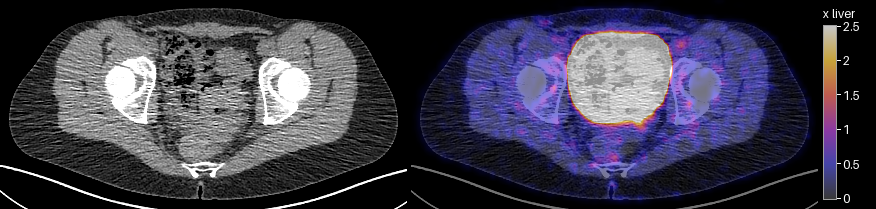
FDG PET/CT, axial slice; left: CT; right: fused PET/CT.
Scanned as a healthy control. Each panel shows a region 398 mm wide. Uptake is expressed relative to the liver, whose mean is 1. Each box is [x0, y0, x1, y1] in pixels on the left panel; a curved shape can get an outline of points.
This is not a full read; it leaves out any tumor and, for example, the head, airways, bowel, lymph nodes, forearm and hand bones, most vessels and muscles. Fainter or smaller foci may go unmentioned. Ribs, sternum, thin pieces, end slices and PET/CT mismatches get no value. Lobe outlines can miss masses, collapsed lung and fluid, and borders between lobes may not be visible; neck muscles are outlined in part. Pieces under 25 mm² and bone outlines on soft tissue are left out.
Pelvis.
Anatomy and uptake:
- Left external iliac or femoral artery: [267, 39, 274, 47]
- Right external iliac or femoral artery: [143, 37, 151, 42]
- Left external iliac or femoral vein: [256, 42, 268, 55]
- Right external iliac or femoral vein: [149, 40, 157, 52]
- Left gluteus maximus: outline 347,103 348,121 339,136 295,148 251,169 233,167 236,157 252,143 276,131 331,113; mean uptake 0.3 times the liver's
- Right gluteus maximus: outline 59,99 146,137 171,157 180,170 177,173 163,172 120,145 70,132 59,118; mean uptake 0.3 times the liver's
- Left gluteus medius: [316, 49, 352, 115]; mean uptake 0.4 times the liver's
- Right gluteus medius: [55, 46, 91, 110]; mean uptake 0.4 times the liver's
- Left gluteus minimus: [306, 51, 329, 107]; mean uptake 0.4 times the liver's
- Right gluteus minimus: outline 90,69 94,69 97,74 98,85 111,107 99,101 87,87 86,74
- Left iliopsoas: [270, 31, 303, 58]; mean uptake 0.5 times the liver's
- Right iliopsoas: [110, 28, 148, 55]; mean uptake 0.3 times the liver's
- Left ilium and acetabulum: [259, 57, 306, 124]; mean uptake 0.6 times the liver's
- Right ilium and acetabulum: [110, 57, 155, 122]; mean uptake 0.6 times the liver's
- Sacrum: [181, 162, 223, 176]
- Left femur: [277, 65, 310, 101]; mean uptake 0.2 times the liver's
- Right femur: [105, 64, 135, 96]; mean uptake 0.2 times the liver's
There is also increased uptake at [156, 32, 260, 123] (peak above 2.5 times the liver's mean, the top of the scale).